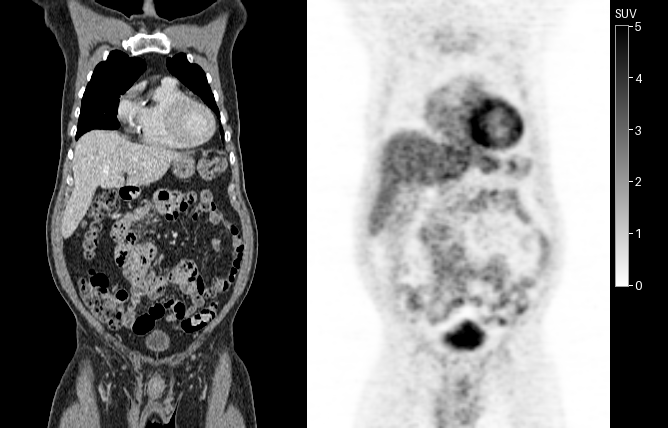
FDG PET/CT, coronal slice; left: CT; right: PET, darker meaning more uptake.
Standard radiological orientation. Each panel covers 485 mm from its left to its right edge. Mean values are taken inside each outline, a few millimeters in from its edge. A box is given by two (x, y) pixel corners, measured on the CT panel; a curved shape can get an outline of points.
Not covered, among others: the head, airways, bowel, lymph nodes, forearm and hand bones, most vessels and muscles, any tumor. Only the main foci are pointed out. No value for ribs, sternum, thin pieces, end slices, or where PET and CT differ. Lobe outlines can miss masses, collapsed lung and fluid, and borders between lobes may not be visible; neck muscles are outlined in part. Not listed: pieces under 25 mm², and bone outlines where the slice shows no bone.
The plane lies in the front part of the trunk.
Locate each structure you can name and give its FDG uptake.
Urinary bladder (146, 330)-(168, 350): peak above SUV 5, the top of the scale. The liver is at (61, 130)-(182, 237), SUVmean 2.8. Right lower lobe at (75, 131)-(83, 138). Right middle lobe, (77, 88)-(127, 130), SUVmean 0.4, well below the liver. The left upper lobe is at outline (180, 53) (185, 54) (190, 64) (196, 64) (202, 69) (219, 117) (202, 98) (168, 70) (166, 65) (167, 58) (172, 58) and (220, 128)-(223, 138), SUVmean 0.4, well below the liver. Right upper lobe (86, 51)-(145, 89): SUVmean 0.5, well below the liver. Stomach, (173, 156)-(194, 177) and (131, 188)-(139, 198), SUVmean 2.7, similar to the liver. Myocardium, (168, 98)-(214, 145), SUVmean 4.4, above the liver. The right atrium is at (117, 86)-(141, 125), SUVmean 1.9, below the liver. Left ventricle (180, 107)-(209, 140): SUVmean 2.8, similar to the liver. The right ventricle is at (136, 83)-(185, 147), SUVmean 2.8, similar to the liver. Portal and splenic vein: (127, 171)-(133, 174). Pulmonary artery at (162, 77)-(174, 83). The sternum is at (130, 32)-(168, 53). The right ribs are at (103, 51)-(107, 59) and (87, 71)-(91, 80) and (78, 86)-(83, 97) and (75, 107)-(79, 115) and (70, 126)-(75, 134) and (68, 148)-(71, 157) and (67, 176)-(69, 181). Left ribs: (187, 54)-(191, 61) and (207, 73)-(210, 82) and (213, 90)-(217, 100) and (220, 113)-(224, 123) and (225, 131)-(229, 140) and (230, 152)-(233, 162).